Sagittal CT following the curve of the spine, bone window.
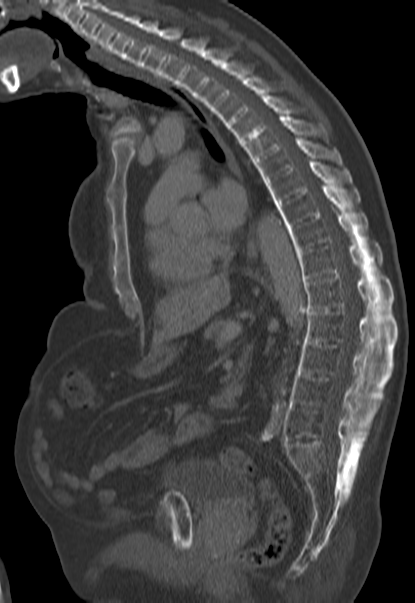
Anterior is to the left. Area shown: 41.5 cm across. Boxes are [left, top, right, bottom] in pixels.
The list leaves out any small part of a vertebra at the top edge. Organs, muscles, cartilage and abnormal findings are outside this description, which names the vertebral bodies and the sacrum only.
Vertebral levels from the top down:
C3: [64, 3, 83, 25]
C4: [81, 15, 98, 35]
C5: [96, 25, 113, 44]
C6: [111, 35, 128, 53]
C7: [128, 42, 144, 62]
T1: [143, 48, 163, 71]
T2: [162, 57, 184, 80]
T3: [182, 67, 203, 91]
T4: [199, 79, 223, 106]
T5: [216, 94, 242, 123]
T6: [231, 111, 261, 139]
T7: [243, 129, 276, 159]
T8: [258, 150, 290, 177]
T9: [269, 171, 304, 199]
T10: [279, 194, 317, 224]
T11: [290, 218, 328, 249]
T12: [299, 247, 335, 276]
L1: [305, 279, 343, 308]
L2: [307, 312, 345, 341]
L3: [299, 345, 340, 374]
L4: [291, 378, 329, 404]
L5: [284, 408, 322, 437]
Sacrum and coccyx: [284, 438, 354, 578]